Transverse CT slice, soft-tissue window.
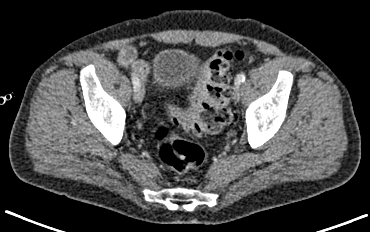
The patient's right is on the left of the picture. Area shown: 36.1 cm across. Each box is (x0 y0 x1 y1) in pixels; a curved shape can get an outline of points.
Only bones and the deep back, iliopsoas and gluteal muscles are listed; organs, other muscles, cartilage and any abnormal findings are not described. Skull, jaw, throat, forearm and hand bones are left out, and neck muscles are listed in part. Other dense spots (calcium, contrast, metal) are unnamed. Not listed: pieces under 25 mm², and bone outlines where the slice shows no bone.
Pelvic level.
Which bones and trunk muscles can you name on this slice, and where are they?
On this slice:
- Left ilium: (246 71 292 147)
- Right ilium: (81 65 125 144)
- Sacrum: (144 188 217 210)
- Left gluteus maximus: outline 338,147 334,167 323,175 273,184 234,203 224,201 224,196 239,180 259,168 286,164 319,150
- Right gluteus maximus: outline 33,139 53,150 117,171 134,185 140,201 135,203 106,187 39,169 30,155
- Left gluteus medius: (267 83 342 159)
- Right gluteus medius: (30 79 81 150)
- Left gluteus minimus: outline 303,77 311,80 308,106 288,135 278,139 276,137 295,102 299,79
- Right gluteus minimus: outline 64,71 69,71 74,77 78,101 100,136 82,129 65,107 59,92 59,77
- Left iliopsoas: (241 57 299 101)
- Right iliopsoas: (75 53 129 101)